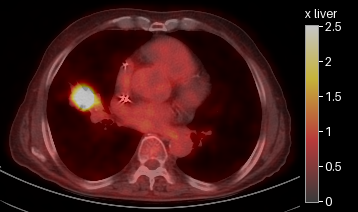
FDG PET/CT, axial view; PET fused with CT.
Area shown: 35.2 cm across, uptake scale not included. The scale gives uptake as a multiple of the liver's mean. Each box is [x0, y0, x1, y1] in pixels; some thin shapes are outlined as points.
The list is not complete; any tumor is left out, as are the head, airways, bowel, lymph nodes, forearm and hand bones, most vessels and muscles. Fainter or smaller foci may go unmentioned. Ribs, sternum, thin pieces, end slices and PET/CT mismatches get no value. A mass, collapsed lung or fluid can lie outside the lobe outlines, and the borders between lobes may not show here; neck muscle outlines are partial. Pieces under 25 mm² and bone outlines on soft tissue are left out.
The slice passes through the chest.
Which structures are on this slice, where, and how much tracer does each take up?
The left lower lobe is at [178, 123, 256, 181], mean uptake 0.2 times the liver's. Right lower lobe, [47, 100, 140, 180], mean uptake 0.3 times the liver's. The right middle lobe is at outline 115,31 150,33 135,44 116,67 109,103 105,107 102,105 105,102 100,98 100,92 88,81 76,81 70,85 72,88 66,92 70,98 67,99 69,103 58,99 48,101 52,82 65,59 86,61 107,56 112,49 112,39 117,33, mean uptake 0.3 times the liver's. Left upper lobe, [174, 31, 260, 138], mean uptake 0.2 times the liver's. Right upper lobe at [66, 31, 116, 60]. Myocardium: [179, 77, 207, 107]. Left atrium, [127, 103, 172, 130], mean uptake 0.9 times the liver's. Right atrium [115, 61, 132, 89]: mean uptake 0.8 times the liver's. Right ventricle [145, 39, 195, 79]: mean uptake 0.7 times the liver's. Aorta, [134, 67, 166, 99] and [169, 134, 192, 157], mean uptake 0.8 times the liver's. Left deep back muscles: [155, 179, 185, 193]. The right deep back muscles are at [117, 177, 147, 192]. Right scapula at [32, 148, 44, 159]. Sternum at [147, 22, 167, 30]. Vertebrae (parts of two levels) [128, 136, 174, 183] and [150, 177, 154, 188]: mean uptake 0.8 times the liver's. Right ribs at [46, 51, 65, 85] and [42, 121, 56, 159] and [86, 177, 113, 188]. Left ribs: [250, 66, 264, 102] and outline 263,140 263,145 256,161 237,180 240,170 251,156 257,143 and [186, 177, 210, 190].
There is a focus of increased uptake in the chest, right of the midline, next to the right middle lobe and the right lower lobe (peak over 2.5 x liver, where the scale ends), at [71, 84, 100, 110].